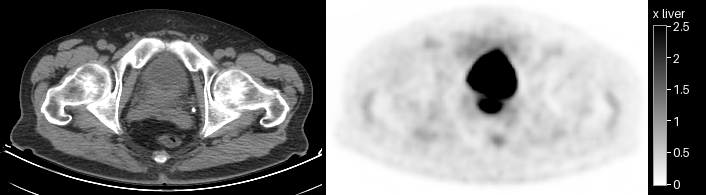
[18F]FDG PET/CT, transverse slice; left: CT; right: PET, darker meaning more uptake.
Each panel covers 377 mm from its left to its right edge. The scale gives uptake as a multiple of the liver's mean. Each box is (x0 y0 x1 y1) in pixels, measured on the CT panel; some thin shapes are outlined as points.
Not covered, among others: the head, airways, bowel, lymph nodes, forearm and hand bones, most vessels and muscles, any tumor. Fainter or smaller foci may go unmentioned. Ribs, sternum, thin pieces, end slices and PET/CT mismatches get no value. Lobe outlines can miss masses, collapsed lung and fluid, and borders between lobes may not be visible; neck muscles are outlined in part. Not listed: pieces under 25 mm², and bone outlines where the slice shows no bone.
Pelvic level.
Structures:
Urinary bladder: (142 53 188 108); peak above 2.5 times the liver's mean, the top of the scale
Left femoral artery: (225 47 234 56)
Right femoral artery: (97 40 106 48)
Left femoral vein: (213 49 225 58)
Right femoral vein: (107 44 115 51)
Left gluteus maximus: (179 131 283 169); mean uptake 0.3 times the liver's
Right gluteus maximus: (41 126 141 171); mean uptake 0.4 times the liver's
Left iliopsoas: (236 53 263 77); mean uptake 0.3 times the liver's
Right iliopsoas: (72 46 97 60); mean uptake 0.4 times the liver's
Left hip bone: outline 176,41 189,43 213,65 217,72 209,84 211,96 239,114 206,136 201,133 206,115 203,75 200,71 190,70 168,48 170,43; mean uptake 0.5 times the liver's
Right acetabulum, ischium and pubic bone: outline 143,39 159,40 162,46 140,67 129,64 125,67 117,108 120,130 116,133 87,107 93,101 113,92 116,79 112,66; mean uptake 0.7 times the liver's
Coccyx or lowest sacrum: (155 153 166 161)
Left femur: (214 69 288 126); mean uptake 0.2 times the liver's
Right femur: (41 63 111 124); mean uptake 0.3 times the liver's